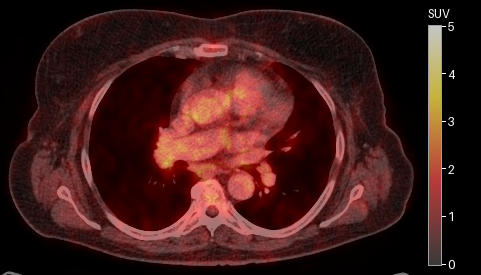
18F-FDG PET/CT, axial slice; fused image.
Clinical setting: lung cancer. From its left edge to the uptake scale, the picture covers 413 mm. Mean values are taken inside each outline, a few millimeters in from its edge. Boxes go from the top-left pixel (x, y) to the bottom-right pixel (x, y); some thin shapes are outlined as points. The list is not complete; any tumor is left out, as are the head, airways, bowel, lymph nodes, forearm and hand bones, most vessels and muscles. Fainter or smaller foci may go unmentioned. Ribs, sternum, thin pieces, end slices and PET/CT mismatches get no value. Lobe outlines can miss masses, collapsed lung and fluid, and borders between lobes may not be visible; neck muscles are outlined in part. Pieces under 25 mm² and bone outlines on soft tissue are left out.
Thoracic level.
Outlined structures:
Left lower lobe: (235, 165) to (329, 229); SUVmean 0.6
Right lower lobe: (90, 139) to (197, 231); SUVmean 0.6
Right middle lobe: (90, 85) to (168, 164); SUVmean 0.5
Left upper lobe: (266, 64) to (334, 174); SUVmean 0.6
Right upper lobe: (113, 58) to (194, 110); SUVmean 0.5
Myocardium: (246, 91) to (291, 130); SUVmean 1.2
Right atrium: (181, 84) to (192, 107)
Right ventricle: (210, 67) to (271, 110); SUVmean 1.5
Aorta: (190, 95) to (222, 123) and (227, 173) to (254, 200); SUVmean 2.1
Pulmonary artery: (161, 131) to (220, 160) and (266, 175) to (274, 183); SUVmean 2.1
Left deep back muscles: (216, 227) to (248, 244); SUVmean 0.8
Right deep back muscles: (178, 227) to (208, 244); SUVmean 0.9
Left scapula: (321, 185) to (362, 225)
Right scapula: (57, 186) to (98, 227)
Sternum: (195, 43) to (228, 56)
Vertebrae (parts of two levels): (181, 181) to (243, 234) and (207, 224) to (218, 234); SUVmean 1.9
Right ribs: (89, 82) to (109, 117) and (83, 151) to (91, 186) and outline (193, 203) (196, 209) (178, 235) (138, 238) (127, 234) (109, 218) (109, 215) (112, 216) (136, 230) (157, 232) (178, 221)
Left ribs: (315, 82) to (334, 112) and (337, 133) to (343, 161) and outline (332, 181) (329, 195) (316, 215) (297, 231) (283, 237) (246, 233) (229, 210) (231, 205) (257, 227) (282, 230) (302, 219)